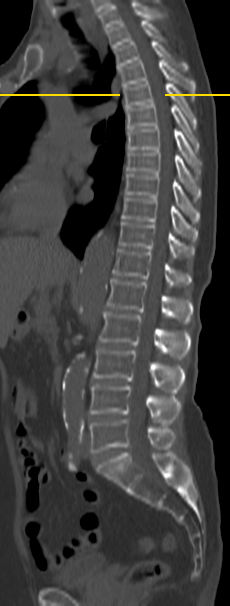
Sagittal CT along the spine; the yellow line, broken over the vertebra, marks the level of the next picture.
The line crosses the T5 vertebral body.
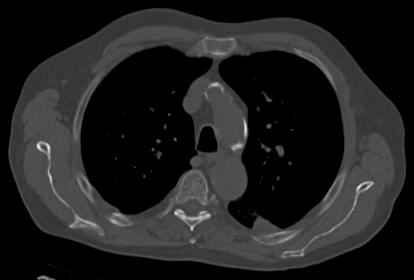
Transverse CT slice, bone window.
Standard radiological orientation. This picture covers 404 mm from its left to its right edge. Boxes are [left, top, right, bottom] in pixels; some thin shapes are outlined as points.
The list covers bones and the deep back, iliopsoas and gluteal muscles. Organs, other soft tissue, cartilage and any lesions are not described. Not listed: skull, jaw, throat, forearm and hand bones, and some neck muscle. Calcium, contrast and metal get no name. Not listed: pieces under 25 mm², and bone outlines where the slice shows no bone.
T5 vertebra: [176, 170, 207, 205] and [174, 209, 210, 229]. Left 3rd rib at [296, 50, 336, 89]. Left 4th rib at outline 343,172 344,179 336,196 330,205 317,216 322,209 323,198. Left 5th rib: [253, 230, 296, 243] and [211, 195, 216, 205]. Right 3rd rib at outline 97,77 95,88 90,93 82,112 78,137 74,140 74,120 77,109 86,90. The right 4th rib is at [77, 173, 93, 202]. The right 5th rib is at [109, 214, 133, 225]. The right 6th rib is at [156, 202, 174, 217]. Sternum: [201, 37, 236, 56]. The left scapula is at outline 364,181 373,183 358,195 353,210 341,224 314,239 302,255 282,256 284,251 304,247 314,237 339,223 352,207 356,187. Right scapula at outline 39,141 44,141 50,146 50,174 58,195 80,217 98,224 102,229 102,233 92,228 72,227 69,225 74,219 73,212 57,197 51,187 47,174 48,159 37,148 36,145. Left deep back muscles at [197, 221, 230, 245]. The right deep back muscles are at [156, 218, 187, 240].